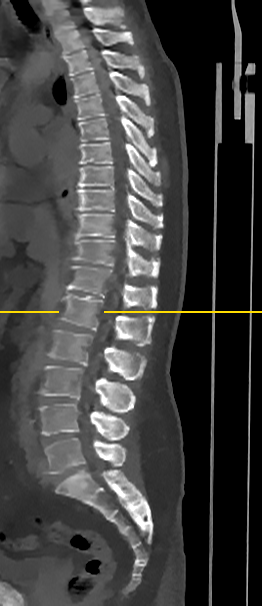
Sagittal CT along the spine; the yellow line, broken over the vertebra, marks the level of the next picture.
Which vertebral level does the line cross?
Level: L1.
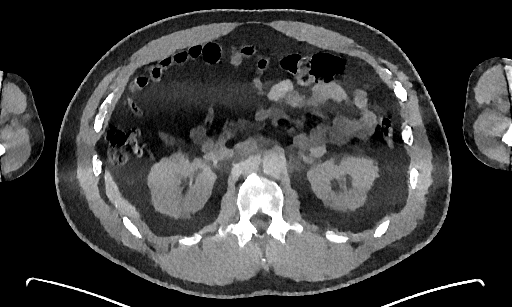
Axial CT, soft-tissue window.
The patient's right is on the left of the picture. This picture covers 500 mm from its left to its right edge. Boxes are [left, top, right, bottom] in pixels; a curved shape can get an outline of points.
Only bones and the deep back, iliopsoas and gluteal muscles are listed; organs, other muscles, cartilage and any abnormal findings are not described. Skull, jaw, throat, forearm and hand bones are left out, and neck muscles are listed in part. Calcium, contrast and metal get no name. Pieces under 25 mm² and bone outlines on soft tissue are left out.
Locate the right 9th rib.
At [94, 114, 100, 132].
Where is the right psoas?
At [221, 190, 234, 218].
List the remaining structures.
Left deep back muscles: [271, 233, 356, 276]
Left 9th rib: [403, 128, 413, 144]
L1 vertebra: [218, 175, 303, 244]
Left 11th rib: [374, 222, 388, 236]
Left 12th rib: [326, 231, 347, 241]
Right 11th rib: [123, 217, 142, 238]
Right deep back muscles: [163, 237, 257, 281]
Left psoas: [288, 193, 296, 213]
Right 10th rib: [94, 156, 100, 175]
Left 10th rib: [411, 170, 417, 189]
Right 12th rib: [180, 234, 201, 244]